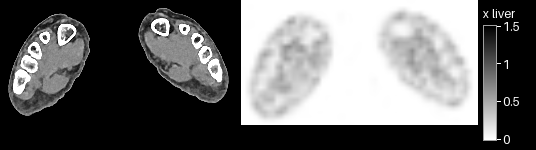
FDG PET/CT, transverse slice; CT on the left, PET in inverted gray scale on the right.
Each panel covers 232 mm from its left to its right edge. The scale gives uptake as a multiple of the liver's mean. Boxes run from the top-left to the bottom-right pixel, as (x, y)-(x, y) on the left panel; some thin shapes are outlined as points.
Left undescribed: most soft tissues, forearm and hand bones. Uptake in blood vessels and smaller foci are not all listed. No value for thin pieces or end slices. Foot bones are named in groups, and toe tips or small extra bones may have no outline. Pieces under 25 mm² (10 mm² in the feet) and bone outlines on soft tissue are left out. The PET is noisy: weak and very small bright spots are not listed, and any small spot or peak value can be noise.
The slice passes through the ankles or feet.
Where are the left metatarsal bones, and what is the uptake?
Outline (180, 24) (188, 24) (192, 31) (202, 35) (219, 61) (222, 69) (220, 82) (201, 62) (191, 37) (181, 33) and (152, 18)-(170, 36); mean uptake 0.2 times the liver's.
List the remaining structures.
Right metatarsal bones: outline (42, 32) (48, 32) (50, 40) (42, 46) (41, 59) (24, 91) (15, 94) (12, 89) (15, 72) (29, 44) (38, 40) and (55, 23)-(76, 46); mean uptake 0.2 times the liver's